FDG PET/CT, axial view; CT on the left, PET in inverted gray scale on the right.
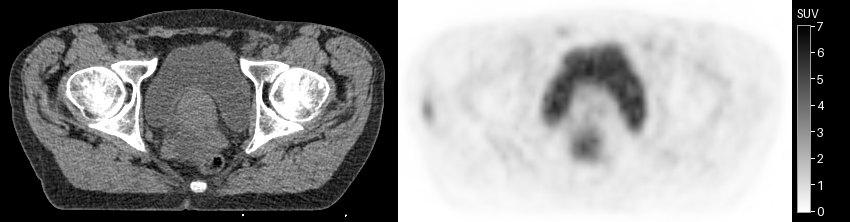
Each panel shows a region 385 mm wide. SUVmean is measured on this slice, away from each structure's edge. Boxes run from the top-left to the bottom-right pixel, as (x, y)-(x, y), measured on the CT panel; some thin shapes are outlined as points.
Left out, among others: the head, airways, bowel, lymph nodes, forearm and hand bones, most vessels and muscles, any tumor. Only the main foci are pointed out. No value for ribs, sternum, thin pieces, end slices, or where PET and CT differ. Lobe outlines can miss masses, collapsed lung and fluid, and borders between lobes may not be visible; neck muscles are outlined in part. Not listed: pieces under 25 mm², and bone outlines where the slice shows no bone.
Pelvis.
| Structure | Location | Uptake |
|---|---|---|
| urinary bladder | (146, 42)-(249, 112) | peak SUV 6.0 in this picture |
| left external iliac or femoral artery | (271, 44)-(279, 52) | - |
| right external iliac or femoral artery | (116, 44)-(125, 52) | - |
| left external iliac or femoral vein | (262, 48)-(272, 58) | - |
| right external iliac or femoral vein | (125, 47)-(136, 58) | - |
| left gluteus maximus | (223, 125)-(358, 194) | SUVmean about 0.6 |
| right gluteus maximus | (37, 125)-(170, 194) | SUVmean about 0.6 |
| left gluteus medius | (336, 118)-(350, 129) | - |
| right gluteus medius | (25, 65)-(45, 118) | SUVmean about 0.9 |
| left gluteus minimus | (334, 58)-(344, 74) and (328, 101)-(339, 117) | - |
| right gluteus minimus | (45, 99)-(56, 115) and (48, 65)-(53, 77) | - |
| left iliopsoas | (282, 35)-(316, 63) | SUVmean about 0.8 |
| right iliopsoas | (76, 31)-(110, 58) | SUVmean about 0.6 |
| left hip bone around the acetabulum | (240, 58)-(301, 152) | SUVmean about 0.9 |
| right acetabulum, superior pubic ramus and ischium | outline (154, 58) (155, 69) (139, 88) (138, 129) (144, 145) (140, 151) (91, 124) (97, 118) (121, 110) (131, 100) (133, 88) (111, 72) (116, 72) (111, 65) | SUVmean about 1.0 |
| coccyx or lowest sacrum | (191, 181)-(205, 191) | - |
| left femur | (270, 67)-(330, 122) | SUVmean about 0.7 |
| right femur | (64, 66)-(125, 122) | SUVmean about 0.7 |
On PET there is increased uptake at (147, 48)-(245, 127), in or next to the urinary bladder (peak SUV 6.0 in this picture).
Further areas of uptake in the abdomen or pelvis: (181, 139)-(197, 153); peak SUV 4.7 in this picture.